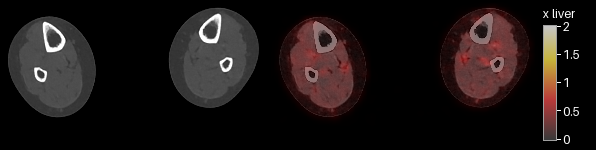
FDG PET/CT, axial view (bone window); CT on the left, PET fused with CT on the right.
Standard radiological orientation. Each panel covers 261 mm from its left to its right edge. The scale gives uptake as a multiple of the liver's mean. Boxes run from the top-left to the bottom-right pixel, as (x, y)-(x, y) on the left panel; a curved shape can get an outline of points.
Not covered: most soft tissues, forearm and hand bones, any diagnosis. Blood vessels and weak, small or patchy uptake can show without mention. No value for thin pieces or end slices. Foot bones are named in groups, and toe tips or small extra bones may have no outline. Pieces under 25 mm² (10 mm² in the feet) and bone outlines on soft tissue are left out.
The slice passes through the lower legs.
On this slice:
Left fibula: (220, 57)-(233, 73)
Right fibula: (33, 66)-(47, 82)
Left tibia: (199, 12)-(222, 43); about 0.1 x liver
Right tibia: (42, 21)-(66, 53); about 0.1 x liver